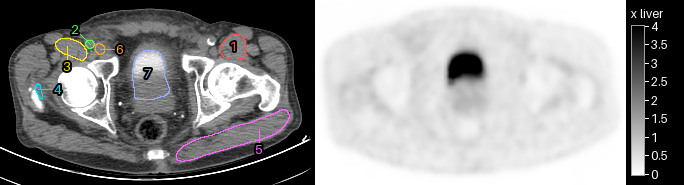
PET/CT with FDG, axial slice; CT on the left, PET in inverted gray scale on the right.
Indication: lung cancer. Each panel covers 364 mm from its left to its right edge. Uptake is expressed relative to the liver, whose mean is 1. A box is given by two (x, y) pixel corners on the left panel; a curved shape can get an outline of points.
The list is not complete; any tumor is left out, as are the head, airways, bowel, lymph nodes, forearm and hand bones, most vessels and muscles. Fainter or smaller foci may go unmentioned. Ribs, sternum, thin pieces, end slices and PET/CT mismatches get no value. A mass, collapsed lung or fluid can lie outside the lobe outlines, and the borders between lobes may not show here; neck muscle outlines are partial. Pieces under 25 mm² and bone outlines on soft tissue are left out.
The slice passes through the pelvis.
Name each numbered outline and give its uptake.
1: left iliopsoas muscle, about 0.4 x liver
2: right external iliac or femoral artery
3: right iliopsoas muscle, about 0.5 x liver
4: right gluteus minimus
5: left gluteus maximus, about 0.4 x liver
6: right external iliac or femoral vein
7: bladder, peak above the display maximum of 4 x liver
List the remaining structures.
Left femoral artery: (207, 36)-(215, 45)
Left external iliac or femoral vein: (197, 39)-(207, 51)
Right gluteus maximus: outline (26, 113) (52, 127) (121, 145) (130, 150) (135, 159) (128, 161) (100, 153) (69, 150) (36, 140) (25, 129) (23, 117); about 0.4 x liver
Right gluteus medius: (14, 61)-(34, 107); about 0.5 x liver
Left acetabulum, superior pubic ramus and ischium: (182, 55)-(230, 126); about 0.4 x liver
Right pelvic bone around the acetabulum: (72, 58)-(117, 132); about 0.6 x liver
Coccyx or lowest sacrum: (148, 150)-(165, 159)
Left femur: (208, 62)-(279, 111); about 0.3 x liver
Right femur: (57, 66)-(96, 107) and (33, 91)-(41, 107); about 0.3 x liver
On PET there is increased uptake at (132, 51)-(169, 84), in or next to the bladder (peak above the display maximum of 4 x liver).